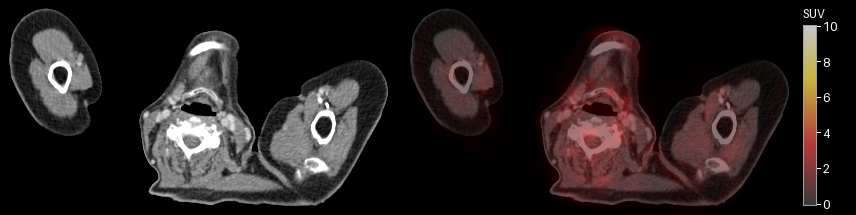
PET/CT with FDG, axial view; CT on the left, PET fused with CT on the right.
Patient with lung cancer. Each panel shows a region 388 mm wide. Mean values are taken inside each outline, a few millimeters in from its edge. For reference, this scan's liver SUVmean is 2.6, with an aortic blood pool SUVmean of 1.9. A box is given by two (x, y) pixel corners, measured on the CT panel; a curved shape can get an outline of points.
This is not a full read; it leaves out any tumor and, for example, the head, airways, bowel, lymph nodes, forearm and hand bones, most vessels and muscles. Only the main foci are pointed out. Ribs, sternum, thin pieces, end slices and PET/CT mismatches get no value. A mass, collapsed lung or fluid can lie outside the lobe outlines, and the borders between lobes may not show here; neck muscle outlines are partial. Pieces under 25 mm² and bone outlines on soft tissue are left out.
Level of the middle cervical spine.
| Structure | Location | Uptake |
|---|---|---|
| left clavicle | (296, 171)-(301, 177) | - |
| left humerus | (311, 107)-(334, 145) | mean SUV 0.6 |
| right humerus | (48, 60)-(71, 94) | mean SUV 0.6 |
| left scapula | (306, 158)-(328, 173) | - |
| cervical vertebrae (parts of two levels) | (190, 117)-(198, 120) and (167, 121)-(218, 156) | - |